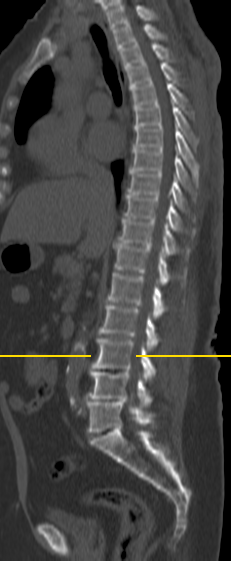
The yellow line on this side view shows where the following axial slice lies.
The line runs through the body of L3.
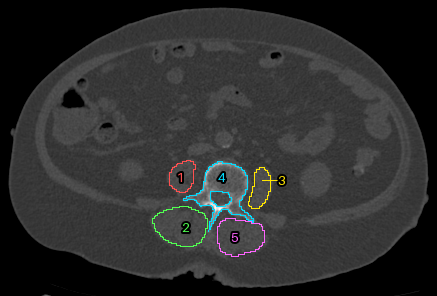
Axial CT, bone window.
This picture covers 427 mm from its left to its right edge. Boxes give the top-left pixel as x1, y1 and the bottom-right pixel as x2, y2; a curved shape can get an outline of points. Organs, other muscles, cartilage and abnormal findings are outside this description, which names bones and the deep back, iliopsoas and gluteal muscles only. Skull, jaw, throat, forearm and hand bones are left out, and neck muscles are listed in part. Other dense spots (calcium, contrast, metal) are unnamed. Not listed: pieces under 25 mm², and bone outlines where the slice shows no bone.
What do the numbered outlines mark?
1: right psoas
2: right deep back muscles
3: left psoas
4: L3 vertebra
5: left deep back muscles